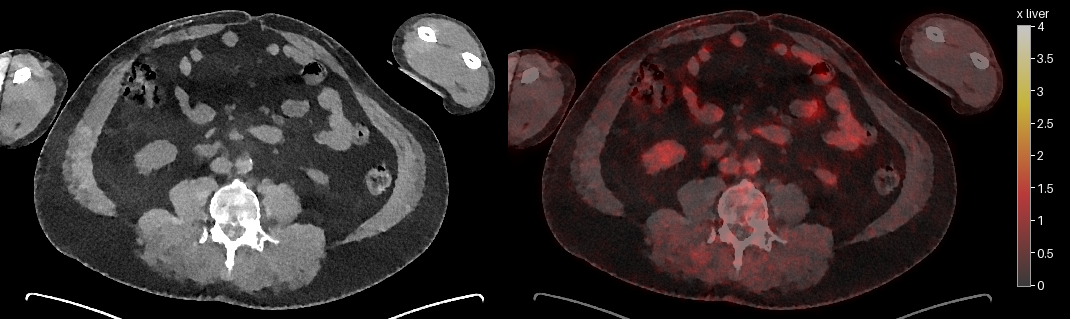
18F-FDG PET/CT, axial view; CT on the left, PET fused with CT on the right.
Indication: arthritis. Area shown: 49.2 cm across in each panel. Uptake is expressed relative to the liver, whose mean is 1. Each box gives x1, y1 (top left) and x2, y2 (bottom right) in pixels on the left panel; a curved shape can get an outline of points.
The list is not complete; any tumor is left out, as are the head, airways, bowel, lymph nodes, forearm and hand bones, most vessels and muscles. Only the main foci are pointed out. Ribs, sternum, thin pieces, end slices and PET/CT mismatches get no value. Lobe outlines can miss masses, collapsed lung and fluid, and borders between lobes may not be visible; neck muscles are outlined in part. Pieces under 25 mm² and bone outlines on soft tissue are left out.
Abdominal level.
| Structure | Location | Uptake |
|---|---|---|
| left kidney | x1=308 y1=169 x2=326 y2=182 | - |
| right kidney | x1=135 y1=140 x2=175 y2=171 | about 1.2 x liver |
| aorta | x1=235 y1=156 x2=252 y2=173 | about 0.9 x liver |
| IVC | x1=210 y1=157 x2=231 y2=173 | about 0.6 x liver |
| left paraspinal muscles | x1=237 y1=238 x2=316 y2=288 | about 0.3 x liver |
| right paraspinal muscles | x1=147 y1=237 x2=225 y2=279 | about 0.5 x liver |
| left psoas muscle | x1=260 y1=181 x2=297 y2=225 | about 0.2 x liver |
| right psoas muscle | x1=172 y1=178 x2=213 y2=220 | about 0.2 x liver |
| vertebra | x1=209 y1=180 x2=268 y2=268 and x1=199 y1=235 x2=205 y2=242 | about 0.6 x liver |